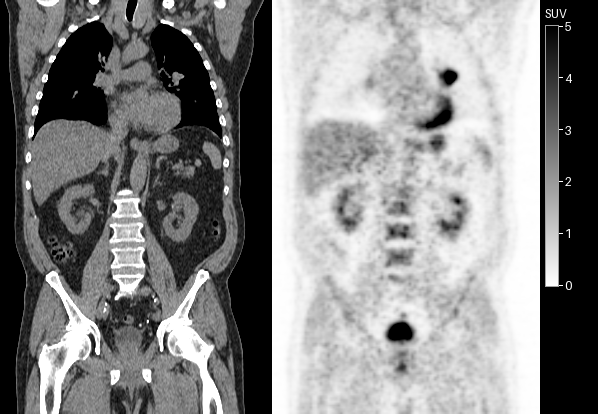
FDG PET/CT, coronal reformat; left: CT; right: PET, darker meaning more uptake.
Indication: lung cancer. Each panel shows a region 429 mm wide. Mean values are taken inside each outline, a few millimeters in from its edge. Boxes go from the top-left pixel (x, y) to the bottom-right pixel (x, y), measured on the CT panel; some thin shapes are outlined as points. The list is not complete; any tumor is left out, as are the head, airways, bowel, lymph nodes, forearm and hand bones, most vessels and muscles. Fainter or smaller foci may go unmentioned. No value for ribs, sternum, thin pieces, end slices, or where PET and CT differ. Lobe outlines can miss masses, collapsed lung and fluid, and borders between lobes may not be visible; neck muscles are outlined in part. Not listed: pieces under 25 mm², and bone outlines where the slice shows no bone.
The plane lies in the middle of the trunk.
Left adrenal gland: (152, 174) to (161, 186). Right adrenal gland at (98, 163) to (107, 175). Urinary bladder (115, 326) to (141, 344): peak above SUV 5, the top of the scale. Left kidney, (162, 191) to (197, 241), SUVmean 2.5. Right kidney, (57, 184) to (94, 233), SUVmean 2.3. The liver is at (29, 120) to (108, 205) and (114, 146) to (119, 158), SUVmean 1.9. Left lower lobe, (178, 79) to (220, 136), SUVmean 0.4. Right lower lobe, (34, 67) to (105, 134), SUVmean 0.4. Right middle lobe: (85, 77) to (103, 100). Left upper lobe (151, 24) to (208, 100) and (161, 71) to (166, 87): SUVmean 0.4. Right upper lobe, (51, 22) to (111, 78), SUVmean 0.4. The pancreas is at (175, 167) to (194, 177), SUVmean 1.5. The spleen is at (202, 142) to (220, 169), SUVmean 1.7. Stomach, (148, 135) to (178, 154), SUVmean 2.9. Left thyroid lobe (132, 0) to (145, 27): SUVmean 1.2. Right thyroid lobe, (118, 0) to (126, 21), SUVmean 1.9. The myocardium is at outline (155, 92) (170, 92) (177, 97) (180, 103) (180, 121) (178, 125) (163, 132) (151, 132) (144, 128) (144, 124) (147, 126) (164, 126) (173, 119) (174, 111) (171, 103) (163, 96) (153, 96), SUVmean 3.5. Left atrium (120, 88) to (152, 123): SUVmean 1.4. Right atrium, (110, 105) to (125, 126), SUVmean 1.1. Left ventricle (144, 97) to (173, 125): SUVmean 2.8. The aorta is at (130, 155) to (146, 190) and (123, 43) to (146, 61), SUVmean 1.4. Left iliac artery: (154, 298) to (158, 304) and (156, 307) to (160, 312). Right iliac artery at (103, 303) to (107, 316). Left iliac vein: (138, 285) to (150, 295). Left external iliac vein at (152, 311) to (159, 321). Right iliac vein outline (106, 283) (111, 283) (112, 287) (102, 302) (102, 316) (105, 317) (97, 317) (96, 309) (103, 297) (103, 287): SUVmean 1.0. Inferior vena cava, (101, 118) to (127, 162), SUVmean 1.2. The portal and splenic vein is at (172, 163) to (182, 169). The pulmonary artery is at (100, 62) to (149, 83), SUVmean 1.4. The left gluteus medius is at (204, 283) to (222, 329), SUVmean 1.3. Right gluteus medius (29, 290) to (52, 344): SUVmean 1.2. Left gluteus minimus (192, 288) to (208, 332): SUVmean 1.1. Right gluteus minimus (46, 288) to (64, 340): SUVmean 1.1. The left iliopsoas is at outline (146, 225) (166, 259) (176, 290) (180, 290) (183, 287) (190, 275) (194, 272) (196, 274) (194, 275) (192, 289) (178, 303) (174, 312) (166, 317) (162, 317) (161, 303) (150, 280) (150, 264) (148, 263) (146, 250) (148, 244), SUVmean 1.1. Right iliopsoas, outline (106, 223) (109, 232) (108, 248) (110, 253) (107, 274) (102, 291) (94, 307) (93, 316) (87, 317) (65, 291) (61, 281) (64, 281) (77, 294) (80, 293) (85, 266) (99, 241), SUVmean 1.1. Left ilium and acetabulum outline (198, 270) (205, 270) (208, 276) (194, 292) (193, 301) (186, 315) (191, 321) (188, 327) (178, 327) (168, 336) (164, 334) (161, 339) (161, 346) (163, 347) (161, 351) (156, 332) (162, 320) (174, 315) (184, 298) (193, 289): SUVmean 1.4. Left inferior pubic (ischiopubic) ramus at (142, 367) to (150, 381). Right ilium and acetabulum outline (52, 270) (58, 275) (58, 280) (69, 296) (70, 301) (84, 317) (95, 324) (99, 332) (99, 353) (96, 353) (95, 345) (91, 340) (89, 342) (81, 334) (68, 334) (66, 326) (70, 318) (66, 307) (59, 292) (46, 280) (46, 275): SUVmean 1.4. Right inferior pubic (ischiopubic) ramus at (110, 369) to (119, 383). Left clavicle: (163, 0) to (172, 8). The right clavicle is at (89, 0) to (97, 5). Left femur, outline (175, 328) (193, 328) (202, 341) (207, 345) (211, 345) (205, 366) (207, 374) (218, 393) (222, 413) (203, 413) (203, 384) (199, 367) (195, 362) (172, 355) (168, 349) (168, 333), SUVmean 0.9. The right femur is at (38, 332) to (89, 413), SUVmean 1.0. Left humerus at (215, 0) to (224, 8). Right humerus (37, 0) to (58, 5): SUVmean 0.8. Vertebrae (parts of five levels) (118, 189) to (130, 194) and (112, 199) to (140, 216) and (110, 223) to (143, 241) and (111, 247) to (144, 267) and (113, 274) to (142, 289): SUVmean 2.6. Right ribs at (87, 15) to (98, 21) and (68, 26) to (76, 31) and (59, 39) to (64, 46) and (49, 56) to (55, 63) and (42, 75) to (47, 81) and (37, 92) to (41, 98) and (32, 105) to (37, 115) and (28, 127) to (33, 138) and (26, 154) to (29, 162) and (26, 180) to (29, 188). Left ribs at (161, 21) to (172, 25) and (181, 30) to (190, 35) and (194, 43) to (200, 50) and (203, 62) to (208, 68) and (209, 82) to (215, 89) and (216, 99) to (220, 108) and (219, 116) to (225, 125) and (223, 137) to (227, 145) and (223, 159) to (227, 166) and (225, 185) to (227, 192).
Increased uptake in or close to the left kidney lies at (183, 199) to (187, 203); peak above SUV 5, the top of the scale. On PET there is increased uptake at (68, 208) to (69, 211), in or next to the right kidney (peak SUV 4.2 in this picture).
A focus of increased uptake lies in the left lung field, in or next to the left upper lobe, at (167, 69) to (185, 85); peak above SUV 5, the top of the scale.